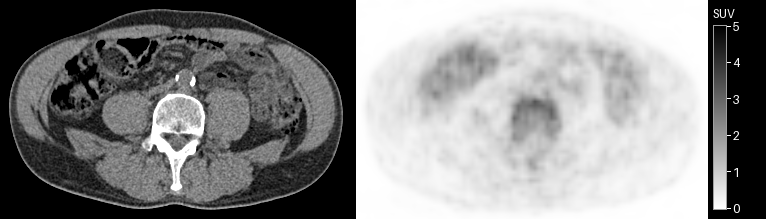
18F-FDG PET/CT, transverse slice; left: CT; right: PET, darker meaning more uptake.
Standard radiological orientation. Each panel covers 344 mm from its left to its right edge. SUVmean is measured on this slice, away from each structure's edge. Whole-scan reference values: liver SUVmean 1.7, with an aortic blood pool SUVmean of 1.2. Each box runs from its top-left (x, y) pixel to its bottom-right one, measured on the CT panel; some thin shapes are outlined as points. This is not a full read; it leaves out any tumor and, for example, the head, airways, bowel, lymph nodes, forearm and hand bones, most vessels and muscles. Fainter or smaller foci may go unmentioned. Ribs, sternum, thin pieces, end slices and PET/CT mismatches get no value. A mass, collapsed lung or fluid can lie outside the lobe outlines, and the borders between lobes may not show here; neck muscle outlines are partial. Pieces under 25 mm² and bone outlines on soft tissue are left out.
The slice passes through the abdomen.
Aorta at (175, 70) to (194, 84). Left paraspinal muscles (183, 154) to (248, 198): mean SUV 0.6. The right paraspinal muscles are at (100, 150) to (168, 197), mean SUV 0.6. Left psoas muscle (209, 90) to (247, 140): mean SUV 0.6. Right psoas muscle (103, 93) to (148, 133): mean SUV 0.7. Vertebra (143, 94) to (204, 189): mean SUV 2.3.